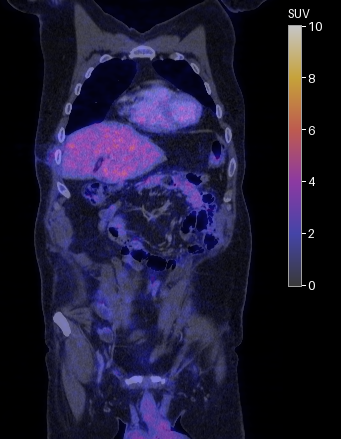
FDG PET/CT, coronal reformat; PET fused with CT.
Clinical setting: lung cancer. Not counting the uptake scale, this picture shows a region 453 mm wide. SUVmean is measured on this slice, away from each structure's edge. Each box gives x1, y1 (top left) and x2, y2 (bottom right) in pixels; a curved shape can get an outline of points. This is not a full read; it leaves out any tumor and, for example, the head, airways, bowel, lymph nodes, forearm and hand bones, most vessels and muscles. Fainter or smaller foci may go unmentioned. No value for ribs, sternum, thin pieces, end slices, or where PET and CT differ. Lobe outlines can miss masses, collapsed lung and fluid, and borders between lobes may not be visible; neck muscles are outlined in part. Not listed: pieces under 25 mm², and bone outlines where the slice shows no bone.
The plane lies in the front part of the trunk.
On this slice:
Liver: x1=62 y1=121 x2=165 y2=183; SUVmean about 3.4
Right middle lobe: x1=66 y1=92 x2=119 y2=133; SUVmean about 0.5
Left upper lobe: outline 165,60 186,62 202,82 214,106 214,110 189,91 177,87 171,80 158,72 153,65 154,62; SUVmean about 0.5
Right upper lobe: x1=77 y1=60 x2=134 y2=98; SUVmean about 0.5
Stomach: x1=203 y1=176 x2=206 y2=181
Myocardium: x1=162 y1=92 x2=201 y2=126; SUVmean about 2.1
Right atrium: x1=120 y1=97 x2=124 y2=101
Left ventricle: x1=173 y1=97 x2=195 y2=121; SUVmean about 2.7
Right ventricle: x1=129 y1=81 x2=176 y2=132; SUVmean about 2.2
Right iliopsoas: x1=71 y1=332 x2=92 y2=379; SUVmean about 0.8
Left pubic bone near the pubic tubercle: x1=151 y1=377 x2=159 y2=381
Right ilium: x1=54 y1=312 x2=69 y2=335; SUVmean about 1.1
Right pubic bone near the pubic tubercle: x1=126 y1=377 x2=140 y2=383
Sternum: x1=130 y1=45 x2=153 y2=57
Right ribs: x1=101 y1=54 x2=112 y2=61 and x1=85 y1=67 x2=93 y2=78 and x1=75 y1=83 x2=81 y2=95 and x1=66 y1=103 x2=70 y2=113 and x1=58 y1=127 x2=64 y2=141 and x1=56 y1=150 x2=60 y2=164 and x1=57 y1=182 x2=69 y2=195
Left ribs: x1=176 y1=53 x2=182 y2=59 and x1=190 y1=64 x2=198 y2=73 and x1=204 y1=82 x2=209 y2=93 and x1=216 y1=105 x2=220 y2=117 and x1=225 y1=128 x2=230 y2=142 and x1=228 y1=158 x2=234 y2=175